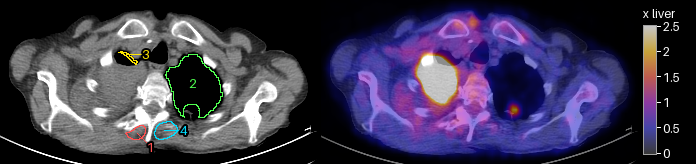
FDG PET/CT, axial slice; left: CT; right: fused PET/CT.
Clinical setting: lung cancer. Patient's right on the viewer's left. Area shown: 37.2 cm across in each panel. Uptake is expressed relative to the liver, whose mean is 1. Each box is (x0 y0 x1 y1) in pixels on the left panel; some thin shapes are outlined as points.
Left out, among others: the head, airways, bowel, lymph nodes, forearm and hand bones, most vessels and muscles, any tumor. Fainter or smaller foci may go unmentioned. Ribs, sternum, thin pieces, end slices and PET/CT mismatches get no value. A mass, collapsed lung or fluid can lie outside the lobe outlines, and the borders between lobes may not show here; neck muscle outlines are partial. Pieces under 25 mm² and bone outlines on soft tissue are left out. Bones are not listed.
The slice passes through the thoracic inlet.
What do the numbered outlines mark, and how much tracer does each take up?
1: right paraspinal muscles
2: upper lobe of the left lung, about 0.2 x liver
3: upper lobe of the right lung
4: left paraspinal muscles, about 0.6 x liver
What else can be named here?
Right lobe of the thyroid: (152 35 157 39)
Increased uptake in the chest, right of the midline, next to a right rib covers (94 52 138 105) (peak above the display maximum of 2.5 x liver). A focus of increased uptake lies in the left lung field, in or next to the upper lobe of the left lung, at (189 105 197 114); up to 2.1 x liver.